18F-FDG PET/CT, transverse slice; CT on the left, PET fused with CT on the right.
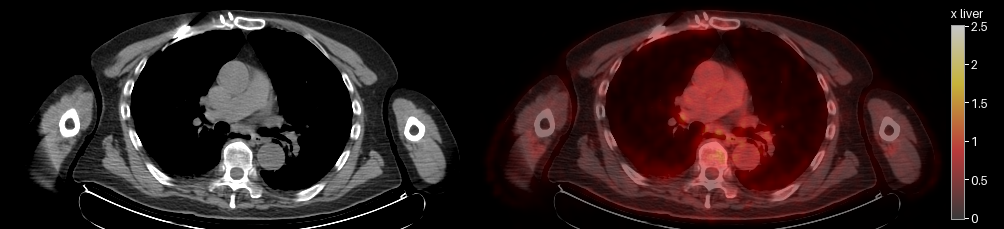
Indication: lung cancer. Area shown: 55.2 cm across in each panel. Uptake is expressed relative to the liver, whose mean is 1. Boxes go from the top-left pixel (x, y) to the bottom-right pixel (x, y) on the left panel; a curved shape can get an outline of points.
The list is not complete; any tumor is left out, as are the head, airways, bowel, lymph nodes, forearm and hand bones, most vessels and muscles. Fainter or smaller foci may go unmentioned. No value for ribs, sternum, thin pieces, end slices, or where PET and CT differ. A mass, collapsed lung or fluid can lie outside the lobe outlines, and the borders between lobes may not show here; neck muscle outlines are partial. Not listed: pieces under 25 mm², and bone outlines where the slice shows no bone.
The slice passes through the chest.
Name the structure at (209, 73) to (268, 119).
Pulmonary artery, mean uptake 0.8 times the liver's.
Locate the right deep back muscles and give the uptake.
At (198, 187) to (228, 202); mean uptake 0.4 times the liver's.
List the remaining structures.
Left ribs: (311, 39) to (327, 56) and (343, 75) to (352, 91) and (352, 102) to (360, 114) and (351, 125) to (359, 139) and (335, 151) to (348, 169) and (297, 184) to (323, 200)
Left upper lobe: (248, 28) to (351, 168); mean uptake 0.2 times the liver's
Vertebrae (parts of two levels): (209, 142) to (260, 197) and (230, 195) to (234, 207); mean uptake 0.9 times the liver's
Right ribs: (174, 26) to (189, 41) and (135, 60) to (145, 73) and (124, 81) to (132, 95) and (122, 106) to (129, 118) and (130, 132) to (141, 149) and (148, 165) to (172, 185)
Left humerus: (405, 117) to (424, 140); mean uptake 0.3 times the liver's
Left deep back muscles: (237, 191) to (262, 206)
Right upper lobe: (132, 29) to (244, 162); mean uptake 0.2 times the liver's
Right humerus: (59, 109) to (79, 136); mean uptake 0.2 times the liver's
Sternum: (233, 17) to (264, 29)
Aorta: (218, 60) to (247, 91) and (257, 142) to (285, 169); mean uptake 0.8 times the liver's
Right lower lobe: (156, 132) to (224, 173); mean uptake 0.4 times the liver's
Left lower lobe: (261, 141) to (329, 189); mean uptake 0.4 times the liver's